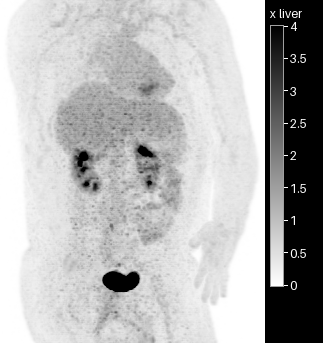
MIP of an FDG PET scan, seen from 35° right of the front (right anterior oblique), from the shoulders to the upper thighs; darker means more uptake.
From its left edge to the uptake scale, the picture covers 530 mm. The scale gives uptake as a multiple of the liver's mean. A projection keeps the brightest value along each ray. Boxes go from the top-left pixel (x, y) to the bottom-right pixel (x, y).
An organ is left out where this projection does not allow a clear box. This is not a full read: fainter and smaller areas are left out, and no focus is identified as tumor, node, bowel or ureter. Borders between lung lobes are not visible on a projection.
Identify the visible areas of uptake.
Organs that stand out:
- Heart: (102, 49) to (175, 98); up to 2.7 x liver
- Liver: (53, 79) to (179, 163); around 1.4 on the scale as projected
- Left kidney: (129, 136) to (165, 195); peak above the display maximum of 4 x liver
- Right kidney: (66, 144) to (105, 198); peak above the display maximum of 4 x liver
- Bladder: (101, 269) to (141, 296); peak above the display maximum of 4 x liver